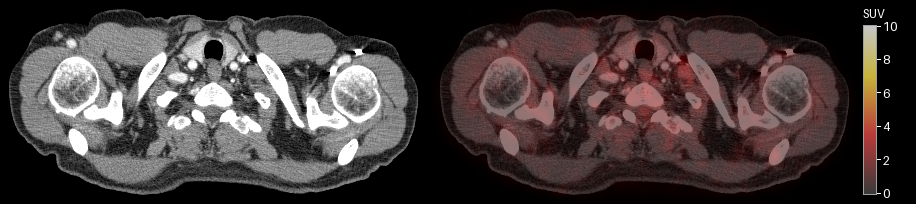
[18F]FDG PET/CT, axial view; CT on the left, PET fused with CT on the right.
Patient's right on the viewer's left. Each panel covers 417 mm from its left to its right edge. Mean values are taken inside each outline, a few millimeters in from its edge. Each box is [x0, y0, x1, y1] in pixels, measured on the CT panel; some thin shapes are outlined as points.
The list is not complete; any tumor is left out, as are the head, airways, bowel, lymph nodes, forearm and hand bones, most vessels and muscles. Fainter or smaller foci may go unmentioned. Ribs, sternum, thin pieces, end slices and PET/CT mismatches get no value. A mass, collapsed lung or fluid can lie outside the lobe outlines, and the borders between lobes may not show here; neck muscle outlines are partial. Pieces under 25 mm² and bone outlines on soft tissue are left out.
The slice passes through the thoracic inlet.
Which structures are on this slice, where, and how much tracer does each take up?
On this slice:
Left thyroid lobe: [220, 38, 237, 65]
Right thyroid lobe: [184, 35, 208, 62]; SUVmean about 1.2
Left deep back muscles: [215, 127, 244, 156]; SUVmean about 0.8
Right deep back muscles: [177, 124, 205, 153]; SUVmean about 1.0
Left clavicle: outline 258,52 267,56 279,69 295,113 300,121 305,122 304,125 294,120 275,91 256,58; SUVmean about 1.0
Right clavicle: [137, 51, 167, 100]; SUVmean about 0.8
Left humerus: [332, 65, 380, 123]; SUVmean about 0.5
Right humerus: [49, 57, 99, 115]; SUVmean about 0.6
Left scapula: [305, 98, 351, 131] and [338, 139, 357, 164]; SUVmean about 1.0
Right scapula: [80, 93, 123, 126] and [69, 129, 87, 154]; SUVmean about 1.1
Vertebrae (parts of two levels): [194, 83, 231, 106] and [192, 110, 204, 117] and [220, 110, 247, 132] and [192, 115, 202, 120] and [175, 117, 190, 129]; SUVmean about 1.8
Right ribs: [176, 87, 198, 94] and [157, 92, 174, 105] and [168, 117, 174, 125]
Left ribs: [255, 93, 270, 106] and [248, 118, 261, 131]